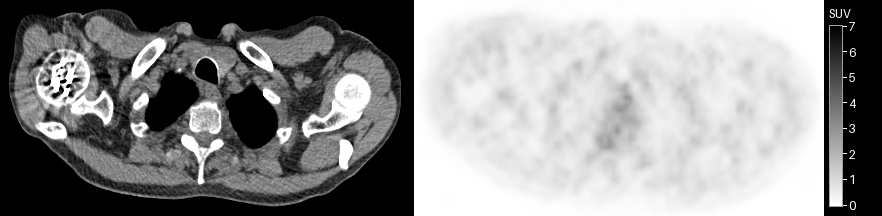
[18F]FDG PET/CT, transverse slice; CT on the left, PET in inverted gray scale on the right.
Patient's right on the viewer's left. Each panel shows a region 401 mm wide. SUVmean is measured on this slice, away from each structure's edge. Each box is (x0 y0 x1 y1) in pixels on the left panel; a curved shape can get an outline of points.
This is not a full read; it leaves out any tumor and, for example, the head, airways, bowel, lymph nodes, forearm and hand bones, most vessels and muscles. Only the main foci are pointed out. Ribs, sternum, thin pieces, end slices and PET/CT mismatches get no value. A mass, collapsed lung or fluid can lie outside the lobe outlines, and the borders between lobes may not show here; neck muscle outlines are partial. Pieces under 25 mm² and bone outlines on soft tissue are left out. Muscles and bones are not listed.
Lower neck and top of the chest.
On this slice:
- Left upper lobe: (229 89 275 146); SUVmean about 0.6
- Right upper lobe: (147 75 195 128); SUVmean about 0.7
- Left thyroid lobe: (209 48 234 76); SUVmean about 1.0
- Right thyroid lobe: (191 46 208 63)